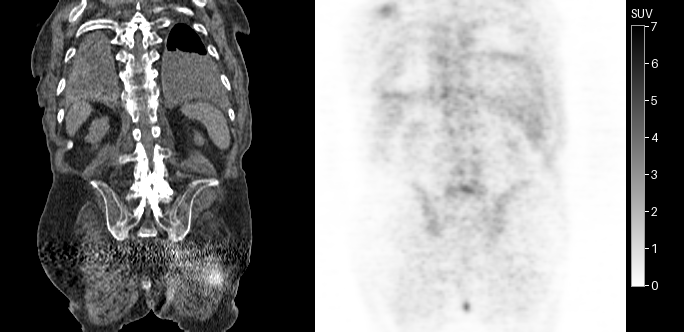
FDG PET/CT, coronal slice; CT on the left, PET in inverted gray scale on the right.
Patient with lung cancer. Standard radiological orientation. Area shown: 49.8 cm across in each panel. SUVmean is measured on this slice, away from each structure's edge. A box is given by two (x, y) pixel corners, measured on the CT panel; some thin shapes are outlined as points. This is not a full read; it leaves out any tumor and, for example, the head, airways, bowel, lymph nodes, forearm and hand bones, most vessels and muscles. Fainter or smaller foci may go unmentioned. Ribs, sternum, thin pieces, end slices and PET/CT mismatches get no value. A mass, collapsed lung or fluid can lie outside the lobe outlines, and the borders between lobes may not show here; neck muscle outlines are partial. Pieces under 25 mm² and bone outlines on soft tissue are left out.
The plane lies in the back part of the trunk.
[{"structure": "left kidney", "location": "(193, 131)-(203, 145)"}, {"structure": "right kidney", "location": "(84, 116)-(109, 149)", "uptake": "mean SUV 1.3"}, {"structure": "liver", "location": "(65, 103)-(92, 136)", "uptake": "mean SUV 1.4"}, {"structure": "lower lobe of the left lung", "location": "(167, 24)-(204, 53)", "uptake": "mean SUV 0.5"}, {"structure": "spleen", "location": "(181, 103)-(230, 149)", "uptake": "mean SUV 1.9"}, {"structure": "left paraspinal muscles", "location": "(141, 0)-(161, 14)", "uptake": "mean SUV 0.8"}, {"structure": "right paraspinal muscles", "location": "(112, 0)-(134, 20) and (115, 176)-(128, 192)", "uptake": "mean SUV 0.7"}, {"structure": "left gluteus maximus", "location": "(164, 212)-(229, 318)", "uptake": "mean SUV 0.7"}, {"structure": "right gluteus maximus", "location": "(74, 206)-(136, 322)", "uptake": "mean SUV 0.7"}, {"structure": "left gluteus medius", "location": "(193, 188)-(224, 220)", "uptake": "mean SUV 0.8"}, {"structure": "right gluteus medius", "location": "(91, 189)-(102, 209)"}, {"structure": "left psoas muscle", "location": "(164, 122)-(172, 145)"}, {"structure": "right psoas muscle", "location": "(122, 116)-(128, 134)"}, {"structure": "left iliac bone", "location": "outline (204, 178) (215, 178) (217, 183) (215, 185) (204, 185) (195, 193) (190, 206) (189, 230) (182, 237) (176, 230) (176, 214) (174, 212) (185, 191) (197, 180) (203, 180)", "uptake": "mean SUV 1.8"}, {"structure": "right iliac bone", "location": "(90, 180)-(121, 233)", "uptake": "mean SUV 1.6"}, {"structure": "sacrum and coccyx", "location": "outline (152, 197) (158, 201) (156, 205) (161, 214) (165, 214) (167, 210) (170, 212) (170, 220) (176, 232) (181, 236) (180, 239) (176, 241) (171, 239) (168, 231) (155, 222) (150, 202) and outline (141, 197) (144, 197) (144, 205) (142, 206) (139, 220) (129, 227) (125, 237) (117, 239) (115, 234) (121, 226) (121, 221) (126, 218) (126, 214) (134, 213) (133, 210) (139, 205) and (138, 221)-(156, 235) and (143, 281)-(149, 288)", "uptake": "mean SUV 1.4"}, {"structure": "left scapula", "location": "(192, 0)-(205, 7)"}, {"structure": "right scapula", "location": "(69, 0)-(85, 22)", "uptake": "mean SUV 1.6"}, {"structure": "vertebrae (parts of 12 levels)", "location": "(136, 2)-(139, 8) and (153, 8)-(158, 12) and (129, 11)-(146, 23) and (118, 23)-(136, 35) and (140, 23)-(153, 33) and (127, 34)-(132, 50) and (143, 34)-(147, 50) and (126, 53)-(151, 70) and (124, 71)-(153, 89) and (123, 84)-(156, 108) and (127, 103)-(158, 123) and (151, 126)-(158, 136) and (133, 129)-(140, 140) and (120, 144)-(147, 172) and (154, 146)-(169, 170) and (134, 161)-(167, 192) and outline (165, 180) (172, 189) (172, 192) (165, 190) (160, 200) (157, 200) (152, 194) (139, 194) (135, 198) (130, 196) (136, 191) (138, 193) (139, 191) (144, 191) (146, 188) (160, 193) (164, 188) and (130, 182)-(135, 190)", "uptake": "mean SUV 1.9"}, {"structure": "right ribs", "location": "(76, 21)-(114, 37) and (112, 38)-(117, 42) and (65, 49)-(73, 61) and (116, 53)-(121, 59) and (56, 79)-(62, 95) and (57, 111)-(62, 123) and (68, 143)-(71, 147)"}, {"structure": "left ribs", "location": "(176, 8)-(193, 16) and (159, 21)-(168, 25) and (195, 24)-(206, 35) and (156, 36)-(160, 42) and (208, 45)-(219, 59) and (154, 53)-(158, 59) and (154, 69)-(156, 76) and (221, 75)-(230, 89) and (229, 111)-(234, 119)"}]
A focus of increased uptake lies in the chest, right of the midline, next to the right scapula, at (67, 8)-(72, 10); SUV up to 3.0 here.